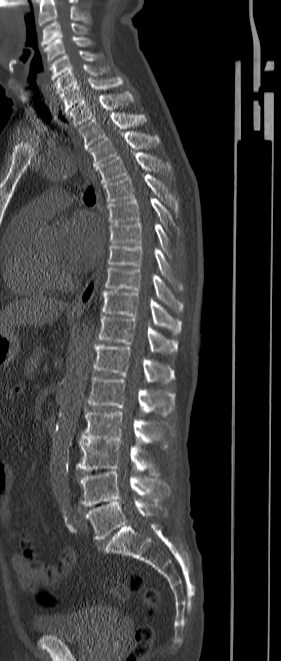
CT, side view through the middle of the spine, bone window.
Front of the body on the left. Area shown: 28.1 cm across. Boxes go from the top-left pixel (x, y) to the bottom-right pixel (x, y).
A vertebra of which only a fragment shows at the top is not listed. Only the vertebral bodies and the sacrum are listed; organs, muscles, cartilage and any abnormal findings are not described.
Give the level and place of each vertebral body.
[{"structure": "C2", "location": "(39, 0) to (56, 25) (cut by the top edge)"}, {"structure": "C3", "location": "(44, 23) to (60, 40)"}, {"structure": "C4", "location": "(47, 41) to (63, 55)"}, {"structure": "C5", "location": "(52, 57) to (69, 73)"}, {"structure": "C6", "location": "(58, 73) to (74, 88)"}, {"structure": "C7", "location": "(63, 87) to (81, 106)"}, {"structure": "T1", "location": "(70, 103) to (91, 123)"}, {"structure": "T2", "location": "(80, 122) to (103, 144)"}, {"structure": "T3", "location": "(91, 141) to (115, 161)"}, {"structure": "T4", "location": "(100, 160) to (125, 179)"}, {"structure": "T5", "location": "(105, 178) to (133, 201)"}, {"structure": "T6", "location": "(109, 201) to (139, 222)"}, {"structure": "T7", "location": "(110, 225) to (140, 243)"}, {"structure": "T8", "location": "(109, 246) to (141, 264)"}, {"structure": "T9", "location": "(106, 270) to (140, 290)"}, {"structure": "T10", "location": "(103, 291) to (138, 315)"}, {"structure": "T11", "location": "(100, 319) to (135, 343)"}, {"structure": "T12", "location": "(95, 347) to (129, 373)"}, {"structure": "L1", "location": "(89, 377) to (124, 405)"}, {"structure": "L2", "location": "(85, 413) to (121, 440)"}, {"structure": "L3", "location": "(81, 441) to (118, 469)"}, {"structure": "L4", "location": "(83, 472) to (118, 505)"}, {"structure": "L5", "location": "(88, 502) to (124, 538)"}, {"structure": "sacrum and coccyx", "location": "(103, 523) to (194, 641)"}]